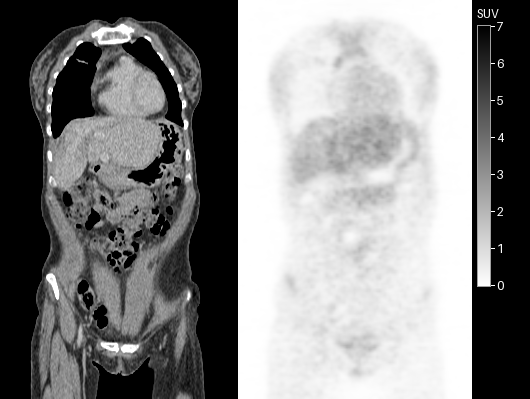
[18F]FDG PET/CT, coronal reformat; left: CT; right: PET, darker meaning more uptake.
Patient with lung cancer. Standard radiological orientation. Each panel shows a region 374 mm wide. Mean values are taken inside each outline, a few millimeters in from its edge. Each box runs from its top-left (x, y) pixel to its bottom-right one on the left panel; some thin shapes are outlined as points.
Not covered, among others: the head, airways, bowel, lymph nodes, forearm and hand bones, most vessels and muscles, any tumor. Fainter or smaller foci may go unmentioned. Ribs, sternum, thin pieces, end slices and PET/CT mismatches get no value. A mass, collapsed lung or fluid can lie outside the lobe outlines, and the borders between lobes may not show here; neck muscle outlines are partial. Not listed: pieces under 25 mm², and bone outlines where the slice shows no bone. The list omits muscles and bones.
The plane lies in the front part of the trunk.
Liver (54, 118) to (159, 188): SUVmean 2.0. Left lower lobe: (165, 105) to (181, 125). Right lower lobe at (52, 126) to (62, 136). Right middle lobe (52, 71) to (94, 128): SUVmean 0.3. Left upper lobe outline (139, 39) (143, 39) (150, 45) (151, 50) (169, 73) (176, 86) (176, 96) (180, 105) (179, 111) (172, 104) (168, 104) (160, 79) (151, 67) (144, 65) (125, 50) (123, 45) (133, 45): SUVmean 0.4. The right upper lobe is at (64, 43) to (100, 72), SUVmean 0.5. Stomach outline (163, 124) (168, 124) (176, 129) (180, 151) (178, 158) (165, 170) (159, 183) (132, 186) (131, 188) (113, 188) (102, 183) (102, 180) (99, 179) (99, 174) (105, 169) (140, 169) (150, 163) (158, 149) (160, 127): SUVmean 1.0. The myocardium is at (132, 71) to (164, 113), SUVmean 1.3. Left ventricle, (139, 79) to (160, 110), SUVmean 1.3. Right ventricle (99, 60) to (146, 117): SUVmean 1.4. Right external iliac or femoral artery: (77, 326) to (81, 344). Portal and splenic vein at (99, 154) to (109, 162).